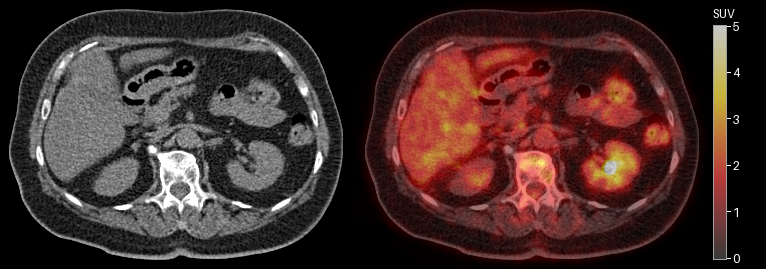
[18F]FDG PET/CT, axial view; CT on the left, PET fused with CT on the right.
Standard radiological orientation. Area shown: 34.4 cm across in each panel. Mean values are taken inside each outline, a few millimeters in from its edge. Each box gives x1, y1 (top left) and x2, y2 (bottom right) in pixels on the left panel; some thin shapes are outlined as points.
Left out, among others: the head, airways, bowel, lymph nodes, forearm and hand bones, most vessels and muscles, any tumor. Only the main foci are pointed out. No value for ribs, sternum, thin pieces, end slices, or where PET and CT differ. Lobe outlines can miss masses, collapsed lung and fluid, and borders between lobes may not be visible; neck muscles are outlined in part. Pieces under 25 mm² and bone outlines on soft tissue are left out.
The slice passes through the abdomen.
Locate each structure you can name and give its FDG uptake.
Structures:
Left kidney: x1=227 y1=140 x2=283 y2=190; SUVmean about 2.8
Right kidney: x1=94 y1=157 x2=138 y2=194
Liver: x1=44 y1=51 x2=124 y2=181 and x1=119 y1=48 x2=170 y2=68; SUVmean about 2.1
Pancreas: outline 190,85 193,85 190,94 178,96 177,101 169,107 155,112 156,122 166,119 156,122 145,118 145,108 155,105 164,92 174,86 180,88; SUVmean about 1.5
Stomach: x1=125 y1=57 x2=198 y2=96; SUVmean about 1.3
Aorta: x1=176 y1=128 x2=198 y2=147; SUVmean about 1.6
Inferior vena cava: x1=151 y1=126 x2=169 y2=136
Portal and splenic vein: x1=156 y1=103 x2=178 y2=121
Left deep back muscles: x1=187 y1=202 x2=252 y2=236; SUVmean about 0.8
Right deep back muscles: x1=108 y1=206 x2=175 y2=235; SUVmean about 0.9
Vertebrae (parts of two levels): x1=145 y1=148 x2=215 y2=210 and x1=188 y1=200 x2=193 y2=204; SUVmean about 2.2
Right ribs: x1=42 y1=100 x2=50 y2=118 and x1=36 y1=146 x2=43 y2=164 and x1=65 y1=192 x2=80 y2=204 and x1=114 y1=205 x2=130 y2=208
Left ribs: x1=301 y1=88 x2=306 y2=94 and x1=311 y1=111 x2=317 y2=124 and x1=315 y1=151 x2=321 y2=171 and x1=273 y1=199 x2=289 y2=210 and x1=233 y1=202 x2=250 y2=208
Increased uptake in or close to the left kidney lies at x1=248 y1=160 x2=265 y2=174; peak over SUV 5, where the scale ends.